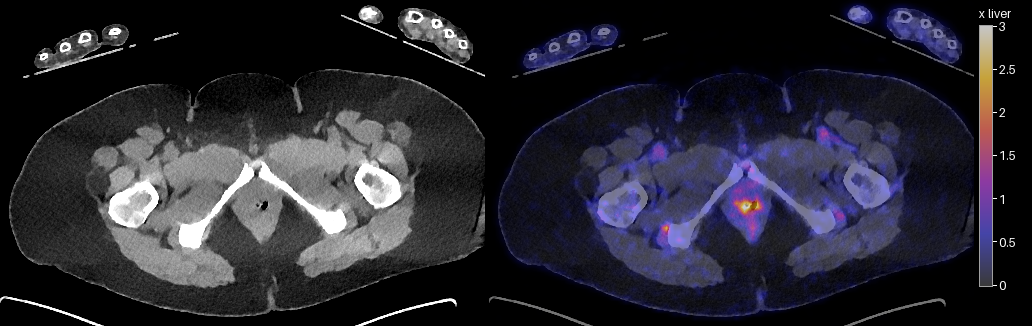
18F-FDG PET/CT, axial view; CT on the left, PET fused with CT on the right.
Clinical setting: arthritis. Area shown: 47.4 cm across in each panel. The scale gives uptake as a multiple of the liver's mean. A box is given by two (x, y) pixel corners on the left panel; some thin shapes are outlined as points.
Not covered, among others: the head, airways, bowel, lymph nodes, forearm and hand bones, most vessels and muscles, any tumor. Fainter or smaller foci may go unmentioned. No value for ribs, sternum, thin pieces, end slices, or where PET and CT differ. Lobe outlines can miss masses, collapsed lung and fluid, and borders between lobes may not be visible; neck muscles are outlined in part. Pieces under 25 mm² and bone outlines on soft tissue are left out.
Pelvic level.
| Structure | Location | Uptake |
|---|---|---|
| left gluteus maximus | (305, 206)-(409, 274) | about 0.2 x liver |
| right gluteus maximus | (113, 229)-(230, 283) | about 0.2 x liver |
| left iliopsoas muscle | (348, 147)-(363, 163) | - |
| right iliopsoas muscle | (142, 164)-(160, 182) | - |
| left ischium and pubis | outline (261, 163) (309, 205) (320, 211) (342, 212) (345, 218) (342, 230) (326, 233) (307, 210) (261, 177) | about 0.4 x liver |
| right ischium and pubis | outline (246, 166) (253, 171) (250, 179) (240, 185) (208, 221) (201, 237) (202, 244) (194, 248) (183, 247) (179, 240) (180, 226) (193, 225) (208, 215) | about 0.5 x liver |
| left femur | (355, 162)-(399, 207) | about 0.4 x liver |
| right femur | (109, 180)-(158, 227) | about 0.4 x liver |
There is increased uptake outside the named organs at (247, 201)-(270, 212) (peak above the display maximum of 3 x liver).